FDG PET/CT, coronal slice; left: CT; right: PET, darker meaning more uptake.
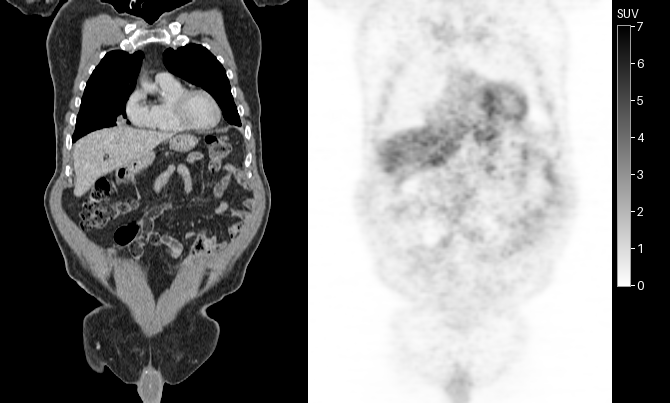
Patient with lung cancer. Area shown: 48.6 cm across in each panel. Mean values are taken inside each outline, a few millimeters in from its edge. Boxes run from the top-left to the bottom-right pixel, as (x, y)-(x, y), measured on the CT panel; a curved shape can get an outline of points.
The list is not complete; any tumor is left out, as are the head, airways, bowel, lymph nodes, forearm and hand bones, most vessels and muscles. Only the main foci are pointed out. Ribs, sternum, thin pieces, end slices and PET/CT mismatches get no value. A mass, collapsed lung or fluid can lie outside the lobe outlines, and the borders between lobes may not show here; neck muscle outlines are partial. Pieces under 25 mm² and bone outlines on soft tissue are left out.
The plane lies in the front part of the trunk.
The liver is at (73, 126)-(172, 196), mean SUV 2.8. Middle lobe of the right lung, (72, 94)-(128, 141), mean SUV 0.4, well below the liver. Upper lobe of the left lung, (164, 45)-(240, 125), mean SUV 0.5, well below the liver. Upper lobe of the right lung (82, 51)-(142, 98): mean SUV 0.4, well below the liver. Stomach with its contents, (115, 152)-(154, 183) and (169, 135)-(197, 153), mean SUV 1.9; within 1 cm of its outline or inside it: SUV up to 4.6 here. The heart muscle is at (171, 88)-(221, 130), mean SUV 3.2, similar to the liver. The right atrium is at (125, 88)-(152, 126), mean SUV 1.6, below the liver. Left ventricle (186, 94)-(215, 126): mean SUV 2.4, similar to the liver. Right ventricle, (148, 82)-(184, 132), mean SUV 2.2, below the liver. Aorta: (141, 82)-(155, 93). Pulmonary artery, (155, 73)-(175, 85), mean SUV 1.8, below the liver. Left clavicle, (169, 22)-(179, 35), mean SUV 1.1. Right clavicle at (125, 24)-(135, 33). Sternum: (129, 30)-(171, 48). The right ribs are at (100, 52)-(104, 57) and (89, 66)-(94, 74) and (80, 82)-(84, 89) and (75, 97)-(80, 106) and (70, 114)-(75, 125) and (67, 135)-(70, 149) and (65, 165)-(69, 173). Left ribs: (183, 36)-(188, 42) and (203, 45)-(208, 48) and (217, 56)-(222, 63) and (226, 71)-(231, 78) and (231, 88)-(235, 96) and (237, 105)-(242, 115) and (245, 126)-(249, 140) and (245, 154)-(250, 164).